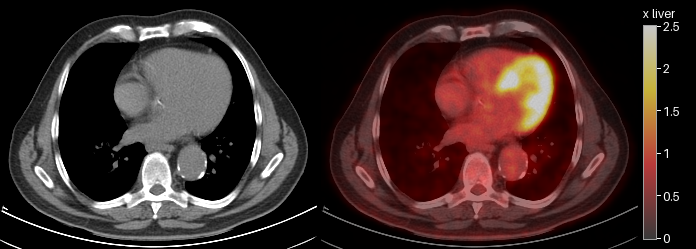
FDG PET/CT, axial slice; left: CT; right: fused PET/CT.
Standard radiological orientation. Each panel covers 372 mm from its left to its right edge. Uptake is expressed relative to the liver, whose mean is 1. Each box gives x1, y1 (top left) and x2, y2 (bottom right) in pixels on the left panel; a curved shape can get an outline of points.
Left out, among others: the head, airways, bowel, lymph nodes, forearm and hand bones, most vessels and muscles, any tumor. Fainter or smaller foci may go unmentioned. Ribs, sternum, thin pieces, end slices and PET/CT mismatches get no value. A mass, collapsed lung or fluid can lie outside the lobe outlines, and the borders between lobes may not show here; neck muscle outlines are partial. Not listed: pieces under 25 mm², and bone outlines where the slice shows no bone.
Chest.
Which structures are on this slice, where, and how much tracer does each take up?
Outlined structures:
Left lower lobe: x1=186 y1=108 x2=255 y2=199; mean uptake 0.4 times the liver's
Right lower lobe: x1=59 y1=117 x2=145 y2=200; mean uptake 0.4 times the liver's
Right middle lobe: x1=59 y1=44 x2=136 y2=127; mean uptake 0.2 times the liver's
Left upper lobe: outline 209,37 221,41 235,54 248,78 253,107 242,109 231,117 234,98 237,97 238,75 235,73 238,69 232,66 234,61 226,58 227,55 206,43 205,38
Myocardium: outline 206,57 217,58 227,67 231,78 231,95 222,117 213,126 199,131 194,125 209,118 221,99 220,75 213,67 205,66 186,89 175,91 170,90 170,87 191,66; mean uptake 2.5 times the liver's
Left atrium: x1=133 y1=108 x2=193 y2=143; mean uptake 0.8 times the liver's
Right atrium: x1=113 y1=70 x2=149 y2=116; mean uptake 0.8 times the liver's
Left ventricle: x1=166 y1=67 x2=221 y2=124; mean uptake 1.4 times the liver's
Right ventricle: x1=141 y1=48 x2=202 y2=88; mean uptake 0.9 times the liver's
Aorta: x1=177 y1=145 x2=207 y2=181; mean uptake 0.8 times the liver's
Left deep back muscles: x1=159 y1=203 x2=198 y2=219; mean uptake 0.3 times the liver's
Right deep back muscles: x1=115 y1=203 x2=151 y2=220; mean uptake 0.3 times the liver's
Left scapula: x1=262 y1=154 x2=281 y2=176
Right scapula: x1=35 y1=167 x2=53 y2=186
Sternum: x1=139 y1=27 x2=168 y2=40
Vertebrae (parts of two levels): x1=127 y1=154 x2=186 y2=207 and x1=151 y1=202 x2=160 y2=212; mean uptake 0.7 times the liver's
Right ribs: x1=59 y1=69 x2=67 y2=94 and x1=52 y1=116 x2=57 y2=139 and x1=56 y1=156 x2=72 y2=190 and x1=95 y1=193 x2=133 y2=208
Left ribs: x1=235 y1=50 x2=254 y2=88 and x1=255 y1=105 x2=260 y2=124 and x1=251 y1=140 x2=260 y2=166 and x1=184 y1=192 x2=235 y2=207